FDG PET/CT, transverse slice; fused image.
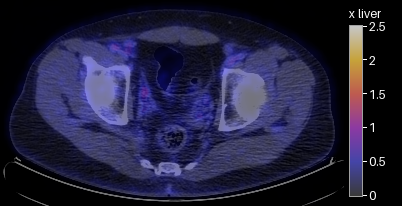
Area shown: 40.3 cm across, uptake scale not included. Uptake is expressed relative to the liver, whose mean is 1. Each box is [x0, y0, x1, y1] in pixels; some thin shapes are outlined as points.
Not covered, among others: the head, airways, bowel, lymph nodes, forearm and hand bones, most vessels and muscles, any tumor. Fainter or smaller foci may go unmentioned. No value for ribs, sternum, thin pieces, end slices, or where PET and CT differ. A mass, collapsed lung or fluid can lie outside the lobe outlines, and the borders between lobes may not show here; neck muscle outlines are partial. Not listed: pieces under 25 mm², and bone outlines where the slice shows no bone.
Pelvic level.
[{"structure": "left external iliac or femoral artery", "location": "[236, 53, 244, 59]"}, {"structure": "right external iliac or femoral artery", "location": "[110, 46, 117, 51]"}, {"structure": "left external iliac or femoral vein", "location": "[224, 56, 235, 66]"}, {"structure": "right external iliac or femoral vein", "location": "[118, 50, 127, 60]"}, {"structure": "left gluteus maximus", "location": "[191, 133, 292, 178]", "uptake": "mean uptake 0.2 times the liver's"}, {"structure": "right gluteus maximus", "location": "outline 49,121 116,139 141,167 142,174 127,175 88,155", "uptake": "mean uptake 0.2 times the liver's"}, {"structure": "left gluteus medius", "location": "[270, 78, 308, 133]", "uptake": "mean uptake 0.2 times the liver's"}, {"structure": "right gluteus medius", "location": "[36, 61, 72, 124]", "uptake": "mean uptake 0.3 times the liver's"}, {"structure": "left gluteus minimus", "location": "outline 283,73 287,74 289,81 285,105 276,118 262,125 259,121 272,105", "uptake": "mean uptake 0.2 times the liver's"}, {"structure": "right gluteus minimus", "location": "[64, 59, 94, 117]", "uptake": "mean uptake 0.3 times the liver's"}, {"structure": "left iliopsoas", "location": "[239, 50, 275, 71]", "uptake": "mean uptake 0.2 times the liver's"}, {"structure": "right iliopsoas", "location": "[78, 42, 119, 66]", "uptake": "mean uptake 0.3 times the liver's"}, {"structure": "left ilium and acetabulum", "location": "[219, 69, 263, 130]", "uptake": "mean uptake 0.2 times the liver's"}, {"structure": "right ilium and acetabulum", "location": "[83, 57, 129, 124]", "uptake": "mean uptake 0.3 times the liver's"}, {"structure": "coccyx or lowest sacrum", "location": "[141, 160, 181, 174] and [185, 163, 195, 169]"}, {"structure": "left femur", "location": "[242, 88, 266, 107]"}]